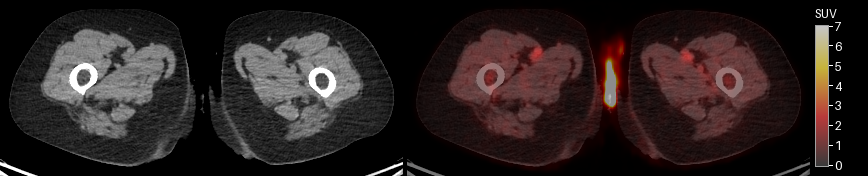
[18F]FDG PET/CT, axial slice; left: CT; right: fused PET/CT.
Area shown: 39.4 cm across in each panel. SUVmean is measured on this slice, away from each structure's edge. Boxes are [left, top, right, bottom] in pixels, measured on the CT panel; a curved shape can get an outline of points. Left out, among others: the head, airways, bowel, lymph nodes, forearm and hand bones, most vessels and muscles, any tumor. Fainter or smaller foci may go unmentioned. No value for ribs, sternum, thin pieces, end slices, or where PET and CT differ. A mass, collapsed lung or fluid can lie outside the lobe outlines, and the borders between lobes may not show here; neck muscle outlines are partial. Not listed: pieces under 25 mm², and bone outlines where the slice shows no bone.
Upper thighs.
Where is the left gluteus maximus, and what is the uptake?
At [292, 107, 327, 136]; mean SUV 0.7.
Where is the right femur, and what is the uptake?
At [69, 63, 97, 93]; mean SUV 1.0.
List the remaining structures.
Right gluteus maximus: [79, 110, 122, 136]; mean SUV 0.8
Left femur: [308, 67, 335, 97]; mean SUV 1.0
A focus of increased uptake lies in the region below the hip bones, near the midline, at [197, 60, 209, 106]; peak above the display maximum of SUV 7.